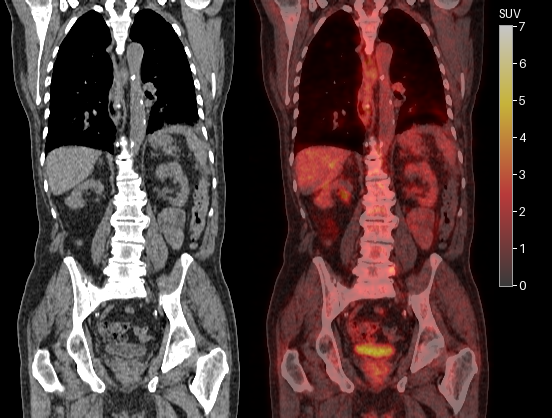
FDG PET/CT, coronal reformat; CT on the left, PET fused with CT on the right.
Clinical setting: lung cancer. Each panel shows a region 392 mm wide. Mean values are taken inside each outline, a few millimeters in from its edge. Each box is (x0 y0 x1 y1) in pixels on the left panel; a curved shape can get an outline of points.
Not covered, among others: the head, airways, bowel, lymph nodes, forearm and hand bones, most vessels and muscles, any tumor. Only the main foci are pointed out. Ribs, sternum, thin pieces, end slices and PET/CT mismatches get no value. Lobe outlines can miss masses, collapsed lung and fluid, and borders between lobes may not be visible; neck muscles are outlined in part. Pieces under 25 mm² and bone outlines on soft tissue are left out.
The plane lies in the back part of the trunk.
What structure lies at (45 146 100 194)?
Liver, mean SUV 2.5.
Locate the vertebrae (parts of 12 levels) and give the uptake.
At (104 0 114 5) and (125 0 135 5) and (104 4 132 21) and (111 22 128 36) and (114 37 125 50) and (116 51 122 53) and (119 146 130 158) and (118 159 134 179) and (117 180 142 200) and (114 201 144 220) and (112 221 144 241) and (109 242 143 263) and (103 262 144 280); mean SUV 2.2.
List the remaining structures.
Right scapula: outline 51,4 51,12 47,22 41,53 39,56 37,79 39,102 37,104 37,64 39,43 32,11 39,13 40,11 44,11 45,9 47,9 and (59 0 66 10); mean SUV 1.2
Sacrum: (88 279 146 308); mean SUV 2.0
Right adrenal: (98 157 101 164)
Left humerus: (185 0 209 8); mean SUV 0.6
Upper lobe of the right lung: (50 11 111 111); mean SUV 0.4
Lower lobe of the right lung: (45 86 114 153); mean SUV 0.6
Left gluteus minimus: outline 184,302 196,327 206,337 206,346 200,344 193,335 184,314; mean SUV 0.9
Right kidney: (65 178 103 207); mean SUV 2.2
Left kidney: (155 161 188 205); mean SUV 2.1
Right clavicle: (67 0 77 6)
Left iliac bone and acetabulum: (161 253 194 374); mean SUV 1.2
Aorta: (126 43 145 151); mean SUV 1.8
Left adrenal: (151 152 157 155)
Right iliacus muscle: (78 264 82 271)
Lower lobe of the left lung: (147 101 195 132); mean SUV 0.8
Left gluteus medius: (184 264 224 342); mean SUV 1.0
Right humerus: (25 0 51 12); mean SUV 0.4
Pulmonary artery: (146 82 152 89)
Bladder: (122 345 145 357); SUV up to 5.2 here
Stomach with its contents: (153 133 171 145)
Left scapula: (211 73 214 95)
Upper lobe of the left lung: (130 9 195 110); mean SUV 0.4
Right pelvic bone: outline 65,257 72,257 79,275 82,279 84,277 86,279 85,286 91,310 80,322 80,327 89,352 91,368 103,384 103,391 100,393 92,391 89,384 81,380 76,362 67,348 67,341 74,329 73,311 75,298 70,272 64,261; mean SUV 1.3
Left psoas muscle: (145 204 165 265); mean SUV 0.8
Left ischiopubic ramus and ischium: (148 377 157 391); mean SUV 0.9
Middle lobe of the right lung: (48 111 63 123)
Right femur: (32 351 63 391); mean SUV 0.6
Right gluteus medius: (32 262 69 350); mean SUV 0.9
Spleen: outline 172,126 191,129 197,138 202,141 206,148 206,166 202,171 200,171 193,152 186,145 185,135 182,132 161,132 152,139 155,147 149,141 155,131; mean SUV 1.8
Left femur: (190 347 227 413) and (180 345 193 359); mean SUV 0.8
Left iliacus muscle: (161 266 178 288)
Left clavicle: (158 0 165 5)
Left ribs: (131 6 137 12) and (172 24 179 35) and (185 47 190 57) and (191 64 194 74) and (194 79 199 89) and (197 96 202 104) and (198 109 202 117) and (202 127 206 138) and (209 150 212 162) and (213 178 215 186) and (209 208 212 215)
Right psoas muscle: (92 202 110 261); mean SUV 0.8
Right ribs: (92 6 102 12) and (65 17 75 31) and (53 47 58 57) and (48 62 52 70) and (45 77 50 85) and (45 92 48 102) and (45 109 48 117) and (43 127 47 138) and (41 152 44 164) and (45 180 47 190) and (51 208 55 216)
On PET there is increased uptake at (108 347 141 355), in or next to the bladder (SUV up to 5.4 here).